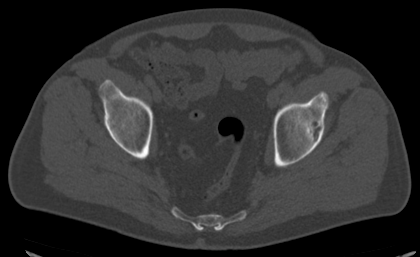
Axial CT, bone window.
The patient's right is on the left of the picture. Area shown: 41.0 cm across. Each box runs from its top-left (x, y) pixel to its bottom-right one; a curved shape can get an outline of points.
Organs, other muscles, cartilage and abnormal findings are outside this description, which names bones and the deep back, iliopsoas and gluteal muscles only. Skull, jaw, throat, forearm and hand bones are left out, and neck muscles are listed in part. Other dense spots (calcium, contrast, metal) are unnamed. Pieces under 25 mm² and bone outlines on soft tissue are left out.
The slice passes through the pelvis.
Anatomy:
- Left iliac bone and acetabulum: (273, 92) to (327, 167)
- Right iliac bone and acetabulum: (99, 80) to (153, 158)
- Sacrum: outline (174, 206) (188, 220) (191, 219) (189, 217) (195, 219) (208, 214) (230, 219) (240, 211) (245, 211) (245, 216) (228, 222) (219, 230) (213, 225) (203, 225) (199, 230) (192, 222) (174, 216) (171, 211)
- Left gluteus maximus: (246, 177) to (376, 228)
- Right gluteus maximus: (48, 162) to (175, 228)
- Left gluteus medius: (310, 111) to (382, 178)
- Right gluteus medius: (42, 97) to (93, 167)
- Left gluteus minimus: outline (348, 100) (358, 106) (352, 130) (324, 158) (305, 164) (330, 133)
- Right gluteus minimus: outline (77, 89) (84, 91) (91, 114) (118, 150) (102, 147) (83, 133) (72, 113) (72, 95)
- Left iliopsoas muscle: (283, 69) to (341, 101)
- Right iliopsoas muscle: (86, 63) to (148, 99)